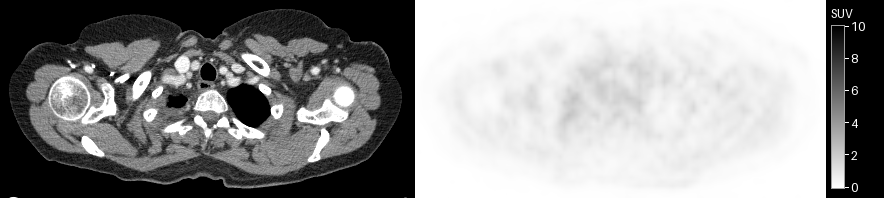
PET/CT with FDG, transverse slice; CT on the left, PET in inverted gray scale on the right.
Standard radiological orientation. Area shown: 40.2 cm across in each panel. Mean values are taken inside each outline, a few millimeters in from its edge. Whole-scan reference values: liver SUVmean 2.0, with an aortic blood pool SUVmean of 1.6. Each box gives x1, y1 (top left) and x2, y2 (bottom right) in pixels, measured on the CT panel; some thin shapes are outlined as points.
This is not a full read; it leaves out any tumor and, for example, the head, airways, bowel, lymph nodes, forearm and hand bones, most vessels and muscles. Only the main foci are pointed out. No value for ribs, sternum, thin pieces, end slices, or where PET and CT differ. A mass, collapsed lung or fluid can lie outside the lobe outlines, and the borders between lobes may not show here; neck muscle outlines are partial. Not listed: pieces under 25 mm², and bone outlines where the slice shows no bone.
The slice passes through the thoracic inlet.
| Structure | Location | Uptake |
|---|---|---|
| upper lobe of the left lung | x1=228 y1=86 x2=269 y2=125 | mean SUV 0.5, well below the liver |
| upper lobe of the right lung | x1=171 y1=96 x2=184 y2=106 | - |
| left paraspinal muscles | x1=213 y1=130 x2=236 y2=151 | mean SUV 0.6 |
| right paraspinal muscles | x1=176 y1=129 x2=203 y2=149 | mean SUV 0.6 |
| left clavicle | x1=243 y1=54 x2=269 y2=77 | mean SUV 0.6 |
| right clavicle | x1=131 y1=72 x2=150 y2=102 | - |
| left humerus | x1=329 y1=84 x2=355 y2=109 | - |
| right humerus | x1=49 y1=76 x2=90 y2=121 | mean SUV 0.3 |
| left scapula | outline 327,99 348,110 347,116 326,126 328,141 319,158 310,161 320,130 316,125 300,120 298,111 303,106 318,109 | mean SUV 0.9 |
| right scapula | x1=78 y1=84 x2=116 y2=123 and x1=81 y1=136 x2=102 y2=155 | mean SUV 0.8 |
| vertebrae (parts of two levels) | x1=196 y1=90 x2=227 y2=112 and x1=194 y1=116 x2=204 y2=125 and x1=217 y1=118 x2=227 y2=125 and x1=202 y1=126 x2=212 y2=138 and x1=179 y1=126 x2=190 y2=134 and x1=230 y1=129 x2=241 y2=137 | mean SUV 1.7 |
| right ribs | x1=153 y1=87 x2=163 y2=97 and x1=145 y1=110 x2=156 y2=120 and x1=167 y1=123 x2=179 y2=131 | - |
| left ribs | x1=259 y1=84 x2=270 y2=94 and x1=271 y1=106 x2=281 y2=118 and x1=232 y1=118 x2=261 y2=137 | - |